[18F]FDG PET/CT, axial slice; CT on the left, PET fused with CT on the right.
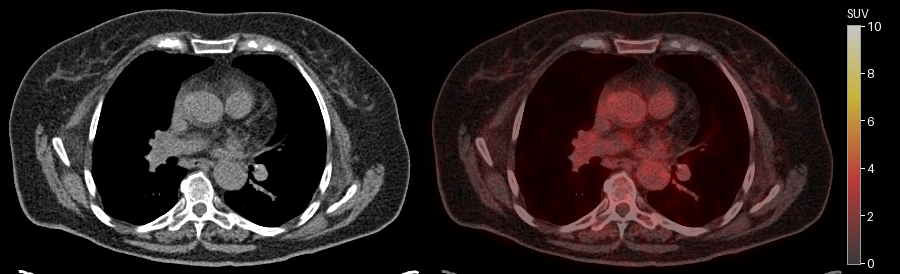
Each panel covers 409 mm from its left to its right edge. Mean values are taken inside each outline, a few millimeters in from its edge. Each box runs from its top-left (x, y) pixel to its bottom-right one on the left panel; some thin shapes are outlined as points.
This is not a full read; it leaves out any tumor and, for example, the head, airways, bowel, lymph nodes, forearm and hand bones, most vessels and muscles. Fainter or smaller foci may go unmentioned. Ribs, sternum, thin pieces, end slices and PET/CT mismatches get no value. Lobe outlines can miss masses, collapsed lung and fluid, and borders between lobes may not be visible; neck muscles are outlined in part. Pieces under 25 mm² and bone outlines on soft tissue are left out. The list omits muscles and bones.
The slice passes through the chest.
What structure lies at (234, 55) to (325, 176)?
Upper lobe of the left lung, mean SUV 0.7.
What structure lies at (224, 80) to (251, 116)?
Pulmonary trunk, mean SUV 2.0.
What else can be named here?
Middle lobe of the right lung: (94, 100) to (171, 173); mean SUV 0.6
Lower lobe of the right lung: (95, 165) to (185, 224); mean SUV 0.7
Right atrium: (174, 89) to (185, 108)
Pulmonary artery: (157, 140) to (198, 157); mean SUV 2.0
Lower lobe of the left lung: (224, 171) to (319, 225); mean SUV 0.9
Upper lobe of the right lung: (103, 52) to (211, 108); mean SUV 0.6
Aorta: (184, 91) to (222, 122) and (214, 160) to (245, 190); mean SUV 2.3